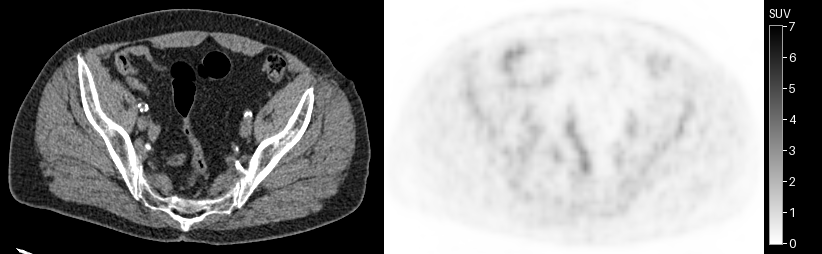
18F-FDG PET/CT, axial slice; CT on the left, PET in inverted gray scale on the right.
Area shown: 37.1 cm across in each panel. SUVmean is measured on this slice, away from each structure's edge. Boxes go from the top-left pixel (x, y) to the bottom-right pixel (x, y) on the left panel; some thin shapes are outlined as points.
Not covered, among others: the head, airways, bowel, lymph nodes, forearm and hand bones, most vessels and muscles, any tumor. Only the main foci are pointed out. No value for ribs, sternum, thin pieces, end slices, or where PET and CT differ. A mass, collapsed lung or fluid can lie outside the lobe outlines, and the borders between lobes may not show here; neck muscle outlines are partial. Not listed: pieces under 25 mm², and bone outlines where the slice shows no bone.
Pelvic level.
[{"structure": "left iliac artery", "location": "(244, 109) to (251, 118)"}, {"structure": "right iliac artery", "location": "(138, 102) to (148, 111)"}, {"structure": "left iliac vein", "location": "(239, 119) to (252, 136)"}, {"structure": "right iliac vein", "location": "(138, 115) to (148, 128)"}, {"structure": "left gluteus maximus", "location": "(235, 179) to (335, 225)", "uptake": "mean SUV 0.5"}, {"structure": "right gluteus maximus", "location": "(42, 155) to (141, 219)", "uptake": "mean SUV 0.5"}, {"structure": "left gluteus medius", "location": "outline (333, 95) (338, 95) (345, 103) (351, 123) (351, 147) (345, 164) (328, 175) (270, 184) (275, 174) (305, 154) (323, 136)", "uptake": "mean SUV 0.6"}, {"structure": "right gluteus medius", "location": "(36, 74) to (111, 168)", "uptake": "mean SUV 0.6"}, {"structure": "left gluteus minimus", "location": "outline (324, 91) (331, 92) (332, 99) (317, 138) (302, 153) (284, 159) (287, 151) (309, 127) (316, 95)", "uptake": "mean SUV 0.6"}, {"structure": "right gluteus minimus", "location": "outline (70, 65) (75, 68) (78, 101) (101, 144) (96, 144) (79, 127) (70, 110) (65, 91) (65, 69)", "uptake": "mean SUV 0.6"}, {"structure": "left iliopsoas muscle", "location": "(255, 74) to (309, 138)", "uptake": "mean SUV 0.7"}, {"structure": "right iliopsoas muscle", "location": "(90, 60) to (135, 127)", "uptake": "mean SUV 0.8"}, {"structure": "left iliac bone", "location": "outline (310, 88) (311, 113) (302, 136) (281, 155) (245, 202) (239, 205) (241, 179) (250, 167) (256, 149) (287, 124) (304, 92)", "uptake": "mean SUV 1.2"}, {"structure": "right iliac bone", "location": "outline (78, 55) (88, 66) (100, 107) (128, 134) (138, 168) (135, 190) (130, 190) (104, 139) (85, 114)", "uptake": "mean SUV 1.2"}, {"structure": "sacrum", "location": "outline (141, 169) (149, 190) (161, 199) (217, 200) (238, 183) (237, 204) (229, 213) (209, 213) (184, 230) (177, 219) (165, 210) (149, 207) (139, 196)", "uptake": "mean SUV 0.9"}]